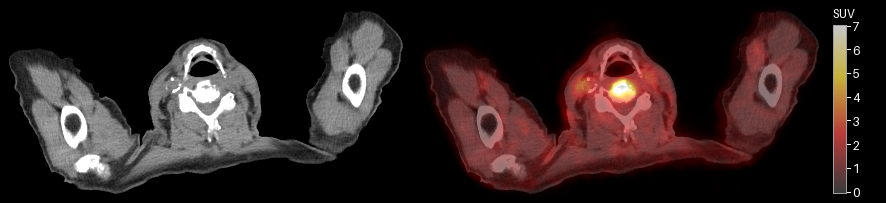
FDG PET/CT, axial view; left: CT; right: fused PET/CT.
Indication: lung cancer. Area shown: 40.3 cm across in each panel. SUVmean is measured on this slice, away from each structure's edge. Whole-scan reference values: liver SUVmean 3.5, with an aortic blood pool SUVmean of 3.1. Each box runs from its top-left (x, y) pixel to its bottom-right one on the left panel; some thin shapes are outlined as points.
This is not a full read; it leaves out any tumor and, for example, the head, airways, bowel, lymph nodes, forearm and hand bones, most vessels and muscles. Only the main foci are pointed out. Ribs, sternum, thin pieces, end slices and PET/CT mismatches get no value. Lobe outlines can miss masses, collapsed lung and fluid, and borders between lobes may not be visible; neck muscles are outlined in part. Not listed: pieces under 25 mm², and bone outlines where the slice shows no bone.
Level of the middle cervical spine.
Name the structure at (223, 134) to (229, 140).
Left deep back muscles (part).
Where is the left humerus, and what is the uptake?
At (343, 63) to (365, 106); SUVmean about 0.6.
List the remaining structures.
Right humerus: (61, 105) to (86, 148); SUVmean about 0.7
Right scapula: (76, 155) to (101, 171)
Cervical vertebrae (parts of two levels): (179, 81) to (217, 101) and outline (228, 93) (233, 96) (233, 105) (223, 108) (211, 123) (194, 110) (181, 106) (181, 98) (187, 97) (202, 114) (209, 116) and (208, 121) to (219, 131)
Right deep back muscles (part): (188, 139) to (196, 146)
A focus of increased uptake lies in the spine, at (195, 80) to (217, 95); peak over SUV 7, where the scale ends.